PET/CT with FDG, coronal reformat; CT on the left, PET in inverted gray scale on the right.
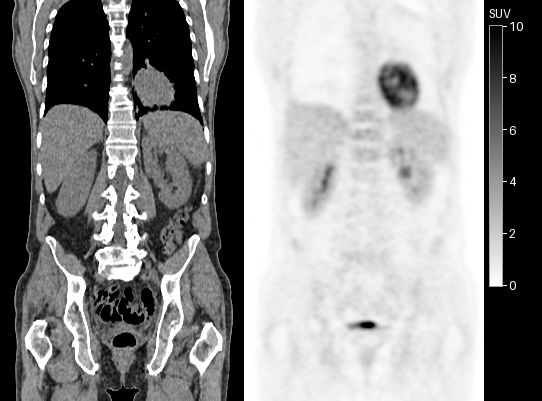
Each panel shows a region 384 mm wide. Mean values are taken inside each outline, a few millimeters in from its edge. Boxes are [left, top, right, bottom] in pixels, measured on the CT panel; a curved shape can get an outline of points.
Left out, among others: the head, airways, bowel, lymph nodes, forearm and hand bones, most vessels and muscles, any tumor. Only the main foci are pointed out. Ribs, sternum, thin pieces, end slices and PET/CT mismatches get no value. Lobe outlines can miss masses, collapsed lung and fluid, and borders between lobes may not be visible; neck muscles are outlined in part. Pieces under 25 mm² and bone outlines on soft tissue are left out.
The plane lies in the back part of the trunk.
| Structure | Location | Uptake |
|---|---|---|
| right adrenal gland | [99, 135, 102, 140] | - |
| left kidney | [142, 135, 191, 207] | SUVmean about 2.3 |
| right kidney | [55, 150, 96, 214] | SUVmean about 3.1 |
| liver | [41, 105, 103, 192] | SUVmean about 2.0 |
| left lower lobe | [165, 66, 202, 123] and outline 134,51 144,52 149,58 155,61 148,61 148,58 144,57 142,63 139,63 134,67 133,74 and outline 132,90 137,100 139,101 139,104 147,111 147,113 140,115 137,119 137,111 134,106 | SUVmean about 0.7 |
| right lower lobe | [44, 21, 110, 121] | SUVmean about 0.5 |
| right middle lobe | [46, 60, 57, 78] | - |
| left upper lobe | [126, 0, 193, 80] | SUVmean about 0.7 |
| right upper lobe | [48, 0, 105, 59] | SUVmean about 0.4 |
| spleen | [142, 112, 204, 164] | SUVmean about 2.2 |
| aorta | [121, 43, 133, 76] | - |
| left iliac vein | [147, 266, 155, 280] | - |
| left gluteus medius | [186, 244, 219, 319] | SUVmean about 0.7 |
| right gluteus medius | [27, 244, 55, 323] | SUVmean about 0.7 |
| left gluteus minimus | [180, 275, 195, 319] | SUVmean about 1.0 |
| right gluteus minimus | [55, 277, 66, 316] | SUVmean about 0.9 |
| left iliacus | [163, 245, 186, 273] | SUVmean about 0.7 |
| left psoas | [142, 182, 153, 214] | - |
| right iliopsoas | [56, 245, 81, 273] | SUVmean about 0.8 |
| right psoas | [93, 165, 105, 194] and [88, 201, 95, 211] | - |
| left ilium, acetabulum and ischium | outline 193,234 197,234 199,239 192,256 186,262 178,279 182,323 172,337 172,348 169,350 169,355 163,366 157,374 149,374 147,364 155,353 156,332 158,331 164,303 160,288 161,281 163,275 174,274 185,263 189,256 189,238 | SUVmean about 1.3 |
| right hip bone | outline 46,236 51,236 55,242 59,263 70,274 80,275 84,283 81,310 88,332 89,351 92,361 97,365 94,374 85,372 76,361 75,347 72,346 74,335 64,323 64,311 67,306 67,275 56,263 51,249 46,243 | SUVmean about 1.3 |
| sacrum | [109, 262, 139, 280] | - |
| left femur | [189, 322, 221, 374] | SUVmean about 0.6 |
| right femur | [24, 320, 51, 370] | SUVmean about 0.5 |
| left scapula | outline 199,0 205,0 205,14 213,37 213,59 207,80 203,78 207,57 205,22 | SUVmean about 1.2 |
| right scapula | outline 36,0 44,0 44,1 42,1 41,2 41,3 39,6 39,8 36,13 36,16 35,17 35,20 34,21 34,29 33,30 33,36 34,37 34,55 33,56 33,59 32,60 31,63 32,64 32,68 34,71 34,80 35,81 34,82 34,83 32,83 32,82 30,80 30,73 31,72 31,62 32,61 32,54 33,53 33,43 32,42 32,30 33,29 33,22 34,21 34,17 35,16 35,13 36,12 36,9 37,8 37,2 36,1 | - |
| vertebrae (parts of 15 levels) | [109, 0, 125, 6] and [107, 9, 125, 21] and [109, 24, 125, 38] and [111, 37, 124, 51] and [117, 52, 120, 55] and [115, 79, 120, 81] and [112, 84, 125, 91] and [109, 92, 130, 106] and [107, 107, 134, 123] and [106, 126, 136, 141] and [106, 146, 136, 164] and [107, 165, 115, 177] and [126, 167, 132, 179] and [102, 186, 115, 211] and [125, 186, 138, 211] and outline 106,204 110,206 110,214 115,214 110,228 107,226 106,216 105,218 95,218 93,216 93,212 96,212 97,214 103,212 and outline 129,204 133,204 137,214 139,215 144,212 145,218 140,218 133,214 129,219 130,228 128,229 126,228 126,223 123,222 123,214 129,214 and [94, 223, 111, 239] and [125, 225, 145, 243] and [96, 238, 144, 271] | SUVmean about 2.0 |
| right ribs | [103, 6, 106, 12] and [49, 9, 56, 18] and [46, 24, 51, 33] and [44, 39, 47, 50] and [43, 56, 47, 66] and [42, 77, 45, 91] and [40, 103, 44, 117] and [37, 133, 40, 147] and [36, 163, 40, 173] and [40, 193, 43, 203] | - |
| left ribs | [179, 0, 186, 8] and [126, 6, 129, 10] and [186, 17, 191, 25] and [191, 34, 194, 42] and [192, 49, 196, 59] and [194, 69, 198, 83] and [198, 97, 202, 111] and [205, 127, 207, 141] and [206, 161, 209, 173] and [202, 195, 206, 203] | - |
On PET there is increased uptake at [154, 148, 158, 153] and [156, 167, 165, 177], in or next to the left kidney (highest among them: peak SUV 6.0 in this picture). On PET there is increased uptake at [71, 165, 88, 192], in or next to the right kidney (peak SUV 7.0 in this picture).
An area of increased uptake lies in the left lung field, in or next to the left lower lobe, covering [131, 60, 175, 110]; peak SUV 9.5 in this picture.
There is increased uptake at [105, 320, 132, 329] (peak over SUV 10, where the scale ends).